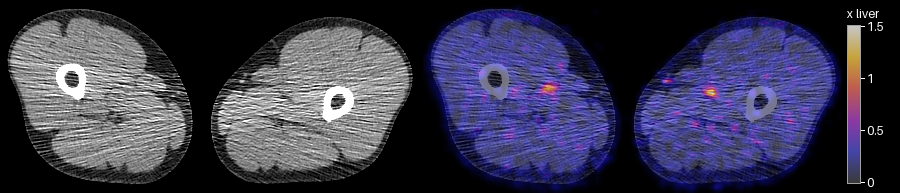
[18F]FDG PET/CT, axial view; left: CT; right: fused PET/CT.
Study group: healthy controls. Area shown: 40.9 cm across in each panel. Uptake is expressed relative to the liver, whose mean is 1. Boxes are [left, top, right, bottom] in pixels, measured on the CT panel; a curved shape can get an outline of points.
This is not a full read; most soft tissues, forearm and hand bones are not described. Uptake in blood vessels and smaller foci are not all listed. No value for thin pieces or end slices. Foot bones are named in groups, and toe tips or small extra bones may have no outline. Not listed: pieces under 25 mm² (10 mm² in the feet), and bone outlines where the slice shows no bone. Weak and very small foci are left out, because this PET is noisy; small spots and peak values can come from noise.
The slice passes through the thighs.
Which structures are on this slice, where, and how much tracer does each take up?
Outlined structures:
- Left femur: [322, 85, 353, 121]; mean uptake 0.2 times the liver's
- Right femur: [56, 63, 86, 99]; mean uptake 0.1 times the liver's
A focus of increased uptake lies in the left thigh, at [282, 89, 292, 95]; peak above 1.5 times the liver's mean, the top of the scale. A blood vessel, other physiologic uptake, inflammation or a lesion can look like this.